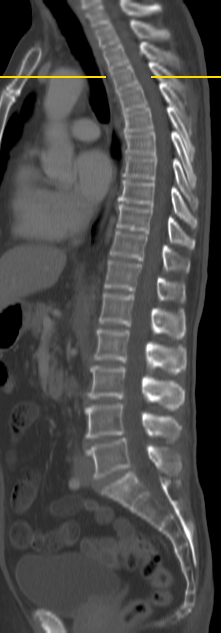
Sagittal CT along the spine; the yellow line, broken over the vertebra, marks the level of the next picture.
The slice is at T4.
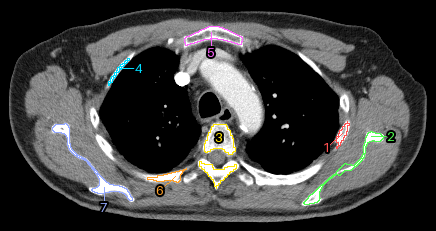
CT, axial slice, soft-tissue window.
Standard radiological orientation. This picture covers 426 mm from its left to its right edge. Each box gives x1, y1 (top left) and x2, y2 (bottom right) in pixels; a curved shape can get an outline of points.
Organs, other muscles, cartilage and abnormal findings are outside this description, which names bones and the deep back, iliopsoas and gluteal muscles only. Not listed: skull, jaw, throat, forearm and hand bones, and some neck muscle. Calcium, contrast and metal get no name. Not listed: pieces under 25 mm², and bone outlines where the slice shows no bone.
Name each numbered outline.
1: left 4th rib
2: left scapula
3: T4 vertebra
4: right 2nd rib
5: sternum
6: right 5th rib
7: right scapula
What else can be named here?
Part of T5: x1=241 y1=173 x2=252 y2=183 and x1=184 y1=173 x2=195 y2=180 and x1=224 y1=161 x2=235 y2=166
Left 2nd rib: x1=299 y1=53 x2=321 y2=74
Left 3rd rib: x1=341 y1=95 x2=347 y2=111
Left 5th rib: outline 238,158 272,175 295,175 318,164 320,166 300,182 258,184
Right 3rd rib: x1=91 y1=109 x2=98 y2=126
Right 4th rib: x1=97 y1=135 x2=113 y2=159
Left deep back muscles: x1=222 y1=177 x2=255 y2=199
Right deep back muscles: x1=176 y1=175 x2=210 y2=199